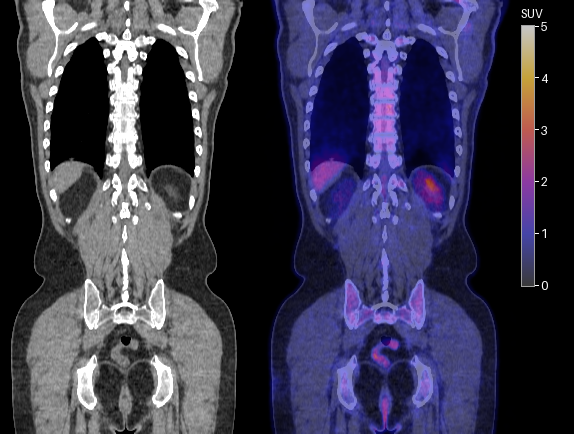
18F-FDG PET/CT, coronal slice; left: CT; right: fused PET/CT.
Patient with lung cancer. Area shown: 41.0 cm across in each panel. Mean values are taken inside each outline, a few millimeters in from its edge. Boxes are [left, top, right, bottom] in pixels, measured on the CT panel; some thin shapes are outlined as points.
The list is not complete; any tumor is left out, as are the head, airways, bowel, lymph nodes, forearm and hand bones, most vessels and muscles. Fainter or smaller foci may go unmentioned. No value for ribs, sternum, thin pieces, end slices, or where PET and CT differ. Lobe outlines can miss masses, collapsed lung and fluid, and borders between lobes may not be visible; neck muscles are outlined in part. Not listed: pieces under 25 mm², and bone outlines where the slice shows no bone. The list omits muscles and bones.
The plane lies in the back part of the trunk.
Anatomy and uptake:
Left kidney: [169, 187, 175, 197]
Liver: [52, 161, 83, 193]; mean SUV 1.8
Lower lobe of the left lung: [140, 52, 194, 174]; mean SUV 0.6, well below the liver
Lower lobe of the right lung: [49, 66, 107, 176]; mean SUV 0.6, well below the liver
Upper lobe of the left lung: [150, 38, 184, 79]; mean SUV 0.5, well below the liver
Upper lobe of the right lung: [60, 38, 103, 81]; mean SUV 0.4, well below the liver